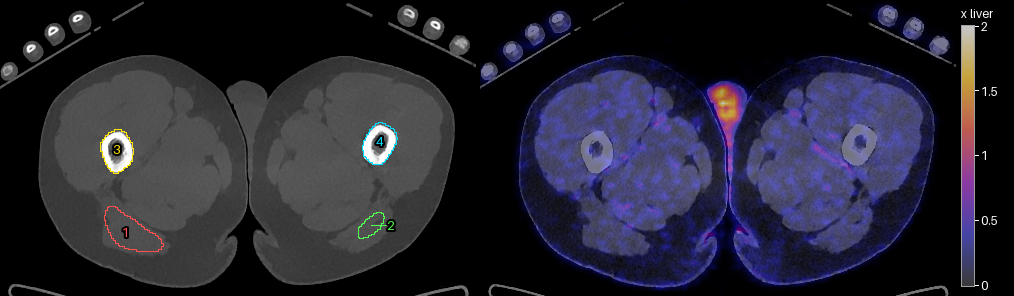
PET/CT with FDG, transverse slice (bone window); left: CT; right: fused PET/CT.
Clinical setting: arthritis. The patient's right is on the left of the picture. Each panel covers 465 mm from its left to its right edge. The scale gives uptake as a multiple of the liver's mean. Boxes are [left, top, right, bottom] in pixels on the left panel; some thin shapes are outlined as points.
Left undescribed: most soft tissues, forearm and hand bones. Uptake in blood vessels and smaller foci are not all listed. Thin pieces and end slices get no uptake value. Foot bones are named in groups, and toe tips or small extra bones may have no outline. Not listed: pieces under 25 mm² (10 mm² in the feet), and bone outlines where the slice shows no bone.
Thigh level.
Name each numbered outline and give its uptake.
1: right gluteus maximus, mean uptake 0.2 times the liver's
2: left gluteus maximus
3: right femur, mean uptake 0.2 times the liver's
4: left femur, mean uptake 0.2 times the liver's
Increased uptake between the thighs covers [230, 85, 259, 146] (peak above 2 times the liver's mean, the top of the scale).